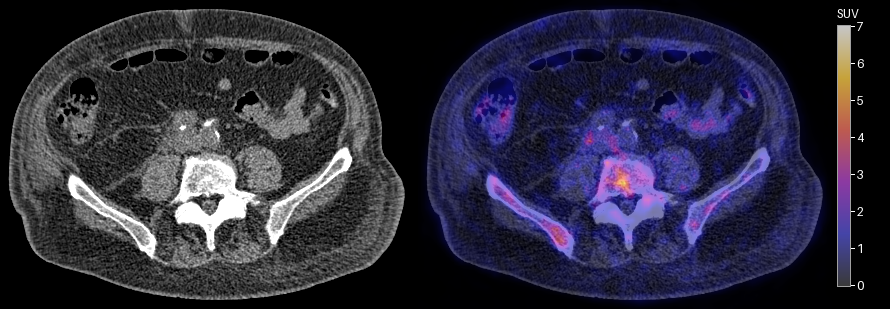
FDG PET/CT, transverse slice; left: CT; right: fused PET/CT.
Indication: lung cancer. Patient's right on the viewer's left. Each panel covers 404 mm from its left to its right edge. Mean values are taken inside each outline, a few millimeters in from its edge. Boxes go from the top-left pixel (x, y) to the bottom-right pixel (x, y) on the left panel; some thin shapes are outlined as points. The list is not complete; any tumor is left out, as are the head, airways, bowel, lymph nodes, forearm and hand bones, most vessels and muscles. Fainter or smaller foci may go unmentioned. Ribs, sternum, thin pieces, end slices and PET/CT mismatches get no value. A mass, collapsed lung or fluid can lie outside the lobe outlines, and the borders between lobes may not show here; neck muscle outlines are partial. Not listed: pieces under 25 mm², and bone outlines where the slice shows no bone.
Lower abdomen, at the iliac crests.
Left common iliac artery (201, 118) to (221, 148): SUVmean 1.3. Right iliac artery, (172, 110) to (195, 131), SUVmean 0.9. Left common iliac vein: (187, 130) to (212, 151). The right common iliac vein is at (172, 134) to (191, 153), SUVmean 1.4. The left deep back muscles are at (218, 224) to (263, 262), SUVmean 0.7. Right deep back muscles, (161, 224) to (206, 266), SUVmean 0.7. Left gluteus medius (290, 175) to (346, 223): SUVmean 0.8. Right gluteus medius outline (72, 201) (80, 201) (101, 217) (114, 221) (129, 239) (121, 239) (82, 222) (70, 208): SUVmean 0.6. The left psoas is at (241, 146) to (280, 188), SUVmean 1.2. Right psoas (142, 155) to (178, 199): SUVmean 1.0. Left ilium, outline (341, 147) (346, 147) (351, 155) (348, 168) (301, 200) (292, 209) (283, 233) (275, 243) (270, 242) (266, 224) (273, 204) (312, 183) (329, 166), SUVmean 1.6. Right ilium, outline (70, 174) (77, 175) (107, 206) (140, 221) (154, 237) (154, 257) (142, 251) (120, 223) (72, 196) (67, 185), SUVmean 2.5. Vertebra (173, 158) to (254, 250): SUVmean 2.6.